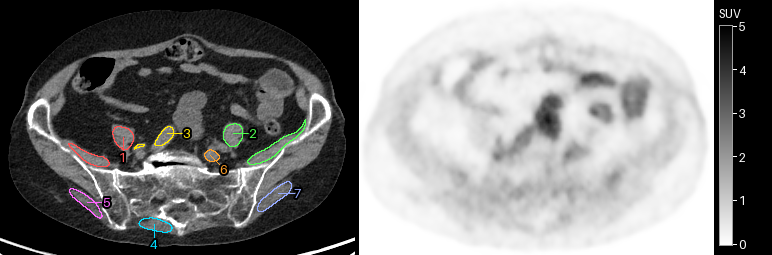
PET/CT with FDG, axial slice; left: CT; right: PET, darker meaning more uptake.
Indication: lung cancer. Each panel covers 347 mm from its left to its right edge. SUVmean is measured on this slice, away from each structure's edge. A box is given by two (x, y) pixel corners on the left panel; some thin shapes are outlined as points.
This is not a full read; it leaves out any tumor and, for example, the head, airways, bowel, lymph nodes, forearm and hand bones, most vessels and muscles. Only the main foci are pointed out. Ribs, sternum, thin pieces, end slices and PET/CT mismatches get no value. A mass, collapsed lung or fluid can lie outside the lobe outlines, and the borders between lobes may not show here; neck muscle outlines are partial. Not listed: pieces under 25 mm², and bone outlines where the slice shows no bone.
The slice passes through the pelvis.
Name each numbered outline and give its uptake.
1: right psoas and iliacus, mean SUV 0.8
2: left psoas and iliacus, mean SUV 0.8
3: right iliac artery
4: right paraspinal muscles, mean SUV 1.0
5: right gluteus maximus, mean SUV 0.8
6: left iliac vein
7: left gluteus maximus, mean SUV 0.8
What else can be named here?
Left iliac artery: (215, 143)-(228, 152)
Right iliac vein: (134, 147)-(145, 158)
Left paraspinal muscles: (191, 220)-(211, 230)
Left gluteus medius: outline (323, 127) (326, 129) (325, 138) (317, 155) (262, 194) (260, 190) (269, 172) (290, 151); mean SUV 0.9
Right gluteus medius: outline (33, 134) (78, 168) (92, 183) (96, 197) (49, 166) (33, 145); mean SUV 0.8
Left iliac bone: outline (313, 93) (326, 100) (330, 117) (307, 137) (288, 147) (264, 173) (250, 216) (244, 224) (235, 226) (228, 212) (241, 184) (241, 169) (269, 163) (304, 131); mean SUV 1.1
Right iliac bone: outline (40, 98) (48, 102) (49, 124) (57, 139) (88, 166) (114, 170) (115, 184) (128, 207) (123, 229) (111, 225) (94, 181) (82, 166) (30, 127) (29, 110); mean SUV 1.1
Sacrum: (117, 164)-(239, 234); mean SUV 1.2
Vertebra: (150, 152)-(197, 161)